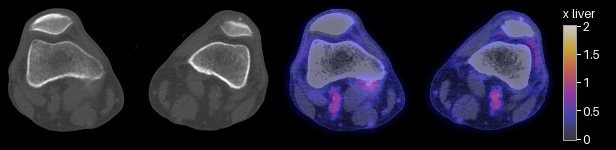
18F-FDG PET/CT, axial slice (bone window); left: CT; right: fused PET/CT.
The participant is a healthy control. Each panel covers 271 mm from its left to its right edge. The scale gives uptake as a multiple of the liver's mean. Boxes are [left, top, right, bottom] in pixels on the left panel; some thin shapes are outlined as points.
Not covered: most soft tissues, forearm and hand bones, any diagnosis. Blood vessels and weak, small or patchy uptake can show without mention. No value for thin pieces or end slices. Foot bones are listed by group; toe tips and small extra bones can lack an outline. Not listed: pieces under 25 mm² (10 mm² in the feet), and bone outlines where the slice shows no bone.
Knee region.
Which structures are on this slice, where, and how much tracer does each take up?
| Structure | Location | Uptake |
|---|---|---|
| left femur | [187, 41, 250, 89] | about 0.1 x liver |
| right femur | [25, 39, 103, 89] | about 0.1 x liver |
| left kneecap | [221, 18, 252, 37] | about 0.2 x liver |
| right kneecap | [29, 13, 72, 35] | about 0.1 x liver |